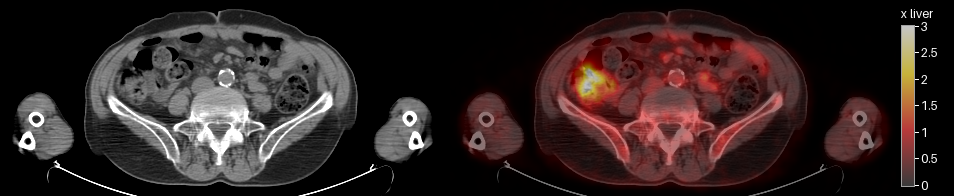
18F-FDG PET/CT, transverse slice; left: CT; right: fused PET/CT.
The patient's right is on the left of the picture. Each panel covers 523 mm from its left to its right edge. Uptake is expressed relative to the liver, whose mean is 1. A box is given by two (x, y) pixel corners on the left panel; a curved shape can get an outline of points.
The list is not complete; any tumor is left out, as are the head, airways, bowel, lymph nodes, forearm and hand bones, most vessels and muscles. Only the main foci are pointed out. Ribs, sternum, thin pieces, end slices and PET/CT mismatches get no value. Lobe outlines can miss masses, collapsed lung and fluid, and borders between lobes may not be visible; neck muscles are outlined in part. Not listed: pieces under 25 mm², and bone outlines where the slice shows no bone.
Level of the iliac crests.
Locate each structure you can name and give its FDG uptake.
The aorta is at (219, 70)-(232, 82). The inferior vena cava is at (194, 77)-(210, 87). The left deep back muscles are at (226, 146)-(258, 179), mean uptake 0.3 times the liver's. The right deep back muscles are at (181, 143)-(214, 178), mean uptake 0.4 times the liver's. The left gluteus medius is at outline (315, 117) (319, 119) (318, 123) (308, 134) (282, 150) (277, 149) (282, 139) (290, 132). Right gluteus medius at outline (123, 119) (133, 121) (147, 129) (157, 139) (160, 150) (155, 149) (125, 126). The left psoas is at (252, 94)-(269, 111), mean uptake 0.3 times the liver's. Right psoas, (168, 90)-(188, 114), mean uptake 0.4 times the liver's. Left ilium outline (324, 93) (330, 94) (331, 105) (289, 130) (277, 142) (270, 156) (262, 162) (259, 149) (268, 135) (308, 110): mean uptake 0.8 times the liver's. Right ilium outline (109, 96) (138, 116) (162, 126) (176, 144) (178, 160) (173, 162) (167, 157) (162, 143) (149, 129) (113, 111) (108, 102): mean uptake 0.8 times the liver's. The vertebrae (parts of two levels) are at outline (194, 107) (209, 110) (245, 109) (247, 117) (262, 124) (263, 129) (242, 134) (240, 140) (232, 134) (218, 164) (218, 154) (205, 137) (199, 139) (195, 135) (189, 138) (173, 128) (187, 120) and (231, 135)-(236, 140), mean uptake 0.8 times the liver's.
There is also increased uptake at (130, 67)-(152, 95) (peak above 3 times the liver's mean, the top of the scale), outside the named organs.